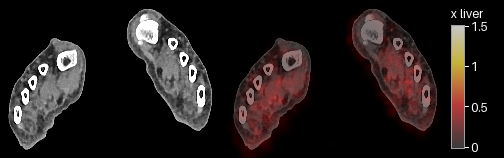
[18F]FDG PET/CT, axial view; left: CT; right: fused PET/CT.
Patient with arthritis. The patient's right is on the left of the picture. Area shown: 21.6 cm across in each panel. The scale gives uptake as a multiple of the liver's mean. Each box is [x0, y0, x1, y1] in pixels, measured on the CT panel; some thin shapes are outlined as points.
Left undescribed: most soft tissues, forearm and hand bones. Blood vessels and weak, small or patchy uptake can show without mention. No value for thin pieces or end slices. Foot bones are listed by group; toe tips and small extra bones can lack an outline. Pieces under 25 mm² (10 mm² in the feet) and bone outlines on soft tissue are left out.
The slice passes through the ankles or feet.
Structures:
- Left metatarsal bones: [137, 17, 157, 44] and [180, 51, 196, 82] and [197, 83, 205, 108] and [168, 37, 177, 48]; mean uptake 0.1 times the liver's
- Right metatarsal bones: outline 42,63 47,63 47,70 44,75 39,75 36,79 35,88 28,94 27,104 22,106 21,121 16,124 14,108 22,101 20,96 23,89 28,85 31,76 39,73 39,65 and [56, 49, 76, 70]; mean uptake 0.1 times the liver's
- Left toe bones: [142, 14, 147, 18]